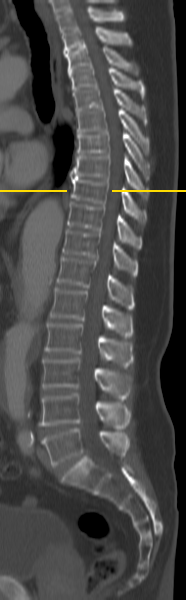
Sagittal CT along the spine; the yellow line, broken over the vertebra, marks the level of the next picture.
Level: T9.
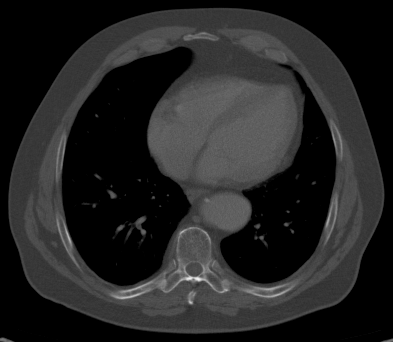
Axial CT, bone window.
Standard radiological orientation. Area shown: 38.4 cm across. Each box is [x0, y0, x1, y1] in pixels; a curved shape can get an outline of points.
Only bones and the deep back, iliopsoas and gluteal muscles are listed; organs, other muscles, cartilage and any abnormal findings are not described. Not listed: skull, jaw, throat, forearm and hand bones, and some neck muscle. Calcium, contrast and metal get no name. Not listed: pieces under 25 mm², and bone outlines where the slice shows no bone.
[{"structure": "part of T8", "location": "[189, 290, 194, 303]"}, {"structure": "T9", "location": "[161, 227, 226, 293]"}, {"structure": "left rib 7", "location": "[331, 121, 342, 160]"}, {"structure": "left rib 8", "location": "[324, 195, 336, 243]"}, {"structure": "left rib 9", "location": "[234, 281, 296, 297] and [212, 261, 217, 269]"}, {"structure": "right rib 7", "location": "[55, 135, 65, 182]"}, {"structure": "right rib 8", "location": "outline 57,215 60,215 65,224 73,247 73,257 80,269 69,256 61,239 58,231"}, {"structure": "right rib 9", "location": "outline 164,273 161,284 145,293 125,299 110,294 134,289 155,280"}, {"structure": "sternum", "location": "[187, 32, 214, 38]"}, {"structure": "left paraspinal muscles", "location": "[198, 286, 246, 306]"}, {"structure": "right paraspinal muscles", "location": "[144, 284, 186, 308]"}]